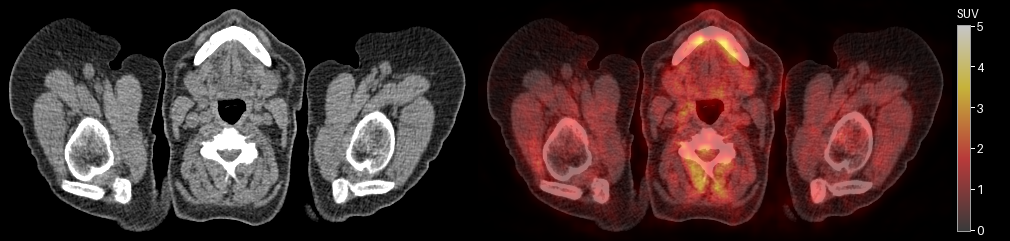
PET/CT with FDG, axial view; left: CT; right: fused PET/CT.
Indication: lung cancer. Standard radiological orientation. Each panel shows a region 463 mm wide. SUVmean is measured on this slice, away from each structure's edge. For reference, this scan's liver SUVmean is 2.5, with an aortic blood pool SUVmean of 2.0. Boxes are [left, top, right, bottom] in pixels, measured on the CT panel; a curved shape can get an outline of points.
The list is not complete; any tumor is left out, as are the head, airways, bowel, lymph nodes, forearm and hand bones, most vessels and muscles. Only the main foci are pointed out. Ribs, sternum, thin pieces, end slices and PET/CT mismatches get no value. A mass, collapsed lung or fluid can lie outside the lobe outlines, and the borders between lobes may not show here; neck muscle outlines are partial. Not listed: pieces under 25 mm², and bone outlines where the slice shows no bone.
Level of the middle cervical spine.
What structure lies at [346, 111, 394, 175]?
Left humerus, SUVmean 1.2.
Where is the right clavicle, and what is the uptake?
At [116, 179, 130, 202]; SUVmean 1.1.
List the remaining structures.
Left scapula: [346, 178, 393, 194]; SUVmean 0.8
Right scapula: [63, 181, 103, 198]; SUVmean 1.1
Right humerus: [65, 117, 113, 181]; SUVmean 1.0
Cervical vertebrae (parts of two levels): [225, 128, 234, 133] and [200, 133, 256, 176]; SUVmean 1.7
Left clavicle: [332, 180, 347, 201]; SUVmean 1.6